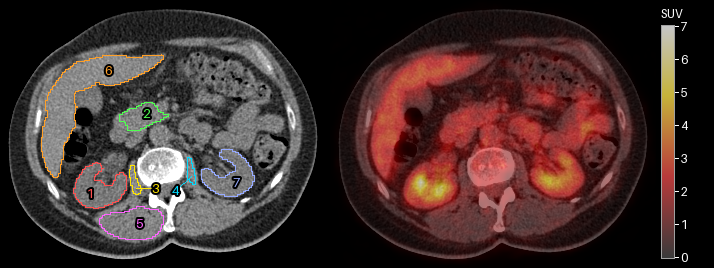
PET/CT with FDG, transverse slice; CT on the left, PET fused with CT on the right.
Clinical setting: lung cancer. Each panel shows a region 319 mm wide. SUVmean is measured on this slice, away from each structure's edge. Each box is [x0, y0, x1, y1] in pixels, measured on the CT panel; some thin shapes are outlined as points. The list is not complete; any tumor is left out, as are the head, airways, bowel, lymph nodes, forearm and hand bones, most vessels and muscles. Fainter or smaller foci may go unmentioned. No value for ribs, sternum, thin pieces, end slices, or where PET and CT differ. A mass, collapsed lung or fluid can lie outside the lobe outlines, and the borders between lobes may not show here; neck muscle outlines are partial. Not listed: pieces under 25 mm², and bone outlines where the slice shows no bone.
Abdominal level.
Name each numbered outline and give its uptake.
1: right kidney, SUVmean about 3.9
2: pancreas, SUVmean about 2.2
3: right psoas
4: left psoas
5: right deep back muscles, SUVmean about 0.8
6: liver, SUVmean about 2.6
7: left kidney, SUVmean about 3.4
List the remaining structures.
Gallbladder: [75, 86, 101, 113]; SUVmean about 1.2
Aorta: [149, 125, 171, 145]; SUVmean about 2.2
Inferior vena cava: [125, 129, 143, 147]
Left deep back muscles: [176, 197, 237, 233]; SUVmean about 0.7
Vertebrae (parts of two levels): [138, 148, 183, 184] and [175, 188, 183, 199] and outline 175,194 180,195 181,199 175,203 171,212 174,230 167,231 164,228 167,222 167,209 161,205 153,207 153,202 157,198 164,205 169,206 and [150, 194, 155, 205]; SUVmean about 2.1
Right rib: [48, 182, 58, 197]
Left ribs: [287, 108, 294, 128] and [270, 174, 281, 188] and [241, 198, 249, 202]
On PET there is increased uptake at [212, 175, 228, 185], in or next to the left kidney (peak SUV 5.2 in this picture). Increased uptake in or close to the right kidney lies at [83, 175, 97, 194] and [101, 182, 117, 197]; highest among them: peak SUV 6.8 in this picture.